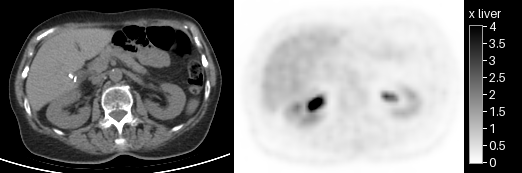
18F-FDG PET/CT, axial view; CT on the left, PET in inverted gray scale on the right.
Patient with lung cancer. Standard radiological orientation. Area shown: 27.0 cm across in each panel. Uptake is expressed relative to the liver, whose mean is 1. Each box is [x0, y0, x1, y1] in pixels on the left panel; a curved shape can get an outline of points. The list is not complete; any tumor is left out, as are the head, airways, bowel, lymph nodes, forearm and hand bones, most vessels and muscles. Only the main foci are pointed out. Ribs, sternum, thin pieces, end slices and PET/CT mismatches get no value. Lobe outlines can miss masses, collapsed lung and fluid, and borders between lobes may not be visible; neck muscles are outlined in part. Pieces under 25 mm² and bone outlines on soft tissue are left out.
Abdominal level.
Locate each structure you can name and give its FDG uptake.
Anatomy and uptake:
- Left kidney: [145, 83, 185, 119]; mean uptake 1.0 times the liver's
- Right kidney: [46, 91, 90, 128]; mean uptake 1.2 times the liver's
- Liver: [26, 28, 113, 110]; here 1.0 times the whole liver's mean
- Pancreas: [89, 47, 145, 73]; mean uptake 0.6 times the liver's
- Spleen: [186, 99, 199, 114]
- Stomach: [136, 54, 147, 62]
- Aorta: [109, 68, 122, 81]
- Inferior vena cava: [91, 74, 103, 83]
- Left deep back muscles: [125, 124, 166, 148]; mean uptake 0.4 times the liver's
- Right deep back muscles: [71, 130, 116, 151]; mean uptake 0.4 times the liver's
- Left psoas: [136, 96, 145, 115]
- Right psoas: [92, 100, 99, 119]
- Vertebra: [100, 87, 136, 132]; mean uptake 0.6 times the liver's
- Right ribs: [25, 100, 29, 114] and [54, 129, 62, 134]
- Left ribs: [205, 84, 209, 96] and [172, 125, 182, 130]
Increased uptake in or close to the left kidney lies at [149, 94, 160, 99]; peak uptake 3.1 times the liver's mean. Increased uptake in or close to the right kidney lies at [72, 95, 90, 112]; peak over 4 x liver, where the scale ends.